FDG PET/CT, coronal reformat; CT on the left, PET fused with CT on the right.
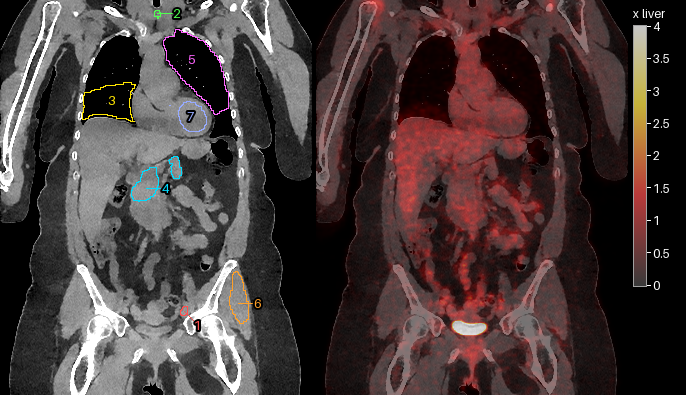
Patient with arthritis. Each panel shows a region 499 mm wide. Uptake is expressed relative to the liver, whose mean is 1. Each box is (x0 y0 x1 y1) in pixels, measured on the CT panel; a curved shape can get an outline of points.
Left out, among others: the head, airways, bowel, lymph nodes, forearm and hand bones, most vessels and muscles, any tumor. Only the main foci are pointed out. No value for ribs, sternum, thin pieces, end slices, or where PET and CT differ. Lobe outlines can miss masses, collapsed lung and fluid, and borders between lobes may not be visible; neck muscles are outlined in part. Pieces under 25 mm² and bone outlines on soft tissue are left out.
The plane lies in the front part of the trunk.
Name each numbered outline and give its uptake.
1: left external iliac or femoral vein
2: left thyroid lobe
3: right middle lobe, mean uptake 0.3 times the liver's
4: pancreas, mean uptake 0.6 times the liver's
5: left upper lobe, mean uptake 0.2 times the liver's
6: left gluteus medius, mean uptake 0.3 times the liver's
7: left ventricle, mean uptake 0.7 times the liver's
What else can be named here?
Urinary bladder: (135 324 170 335); peak over 4 x liver, where the scale ends
Gallbladder: (119 167 123 174)
Liver: (79 116 185 240); here 0.9 times the whole liver's mean
Left lower lobe: (210 109 235 136); mean uptake 0.1 times the liver's
Right upper lobe: (84 35 140 91); mean uptake 0.2 times the liver's
Stomach: (182 139 209 158); mean uptake 0.7 times the liver's
Right thyroid lobe: (149 11 153 18)
Myocardium: outline 178,95 194,96 208,107 211,114 211,124 203,134 183,135 171,124 167,110 172,100; mean uptake 0.7 times the liver's
Right atrium: (130 85 156 126); mean uptake 0.8 times the liver's
Right ventricle: (151 110 179 134); mean uptake 0.9 times the liver's
Aorta: (140 46 165 105) and (154 227 159 238); mean uptake 0.9 times the liver's
Left external iliac artery: (182 300 187 305)
Right external iliac artery: (124 299 128 304)
Right external iliac or femoral vein: (122 305 128 314)
Portal and splenic vein: (126 156 129 159)
Main pulmonary artery: (161 66 179 94); mean uptake 0.9 times the liver's
Right gluteus medius: (59 282 76 323); mean uptake 0.2 times the liver's
Left gluteus minimus: (219 277 234 324); mean uptake 0.2 times the liver's
Right gluteus minimus: (77 275 89 313); mean uptake 0.2 times the liver's
Left iliopsoas: (185 269 220 309); mean uptake 0.2 times the liver's
Right iliopsoas: (93 279 121 311); mean uptake 0.4 times the liver's
Left ilium and acetabulum: outline 230,259 235,260 235,265 224,277 216,301 216,311 203,316 198,321 193,333 190,334 186,331 182,322 185,317 200,309 206,303 210,291 219,278 222,267; mean uptake 0.4 times the liver's
Left pubic bone: (166 346 177 360)
Right hip bone around the acetabulum: outline 80,264 86,267 90,279 106,308 125,317 128,325 120,335 116,333 111,323 102,316 95,314 93,299 83,277 77,270 77,265; mean uptake 0.4 times the liver's
Right inferior pubic (ischiopubic) ramus: (132 347 142 361)
Left clavicle: (201 0 211 8)
Right clavicle: (105 6 120 15) and (136 22 145 35)
Left femur: (198 315 240 393); mean uptake 0.2 times the liver's
Right femur: (70 315 111 394); mean uptake 0.2 times the liver's
Left humerus: (241 0 272 53); mean uptake 0.2 times the liver's
Right humerus: outline 49,0 59,2 60,8 57,11 50,32 50,39 46,49 43,51 20,121 15,130 10,152 12,179 9,184 4,184 0,176 0,171 4,170 4,164 2,163 4,127 16,92 23,79 30,51 37,41 43,20 44,2; mean uptake 0.3 times the liver's
Left scapula: (230 2 235 9)
Right ribs: (115 30 128 35) and (99 41 104 46) and (90 57 93 64) and (82 74 86 81) and (79 94 82 101) and (77 111 81 119) and (75 130 79 139) and (72 151 75 159) and (73 170 78 178)
Left ribs: (182 27 193 34) and (205 39 211 45) and (218 55 223 61) and (224 72 229 79) and (229 91 232 99) and (230 110 234 116) and (235 126 239 135) and (239 147 242 156) and (239 167 243 176)
Focal uptake in or next to an arm or hand, at (56 0 64 5): peak uptake 1.6 times the liver's mean.